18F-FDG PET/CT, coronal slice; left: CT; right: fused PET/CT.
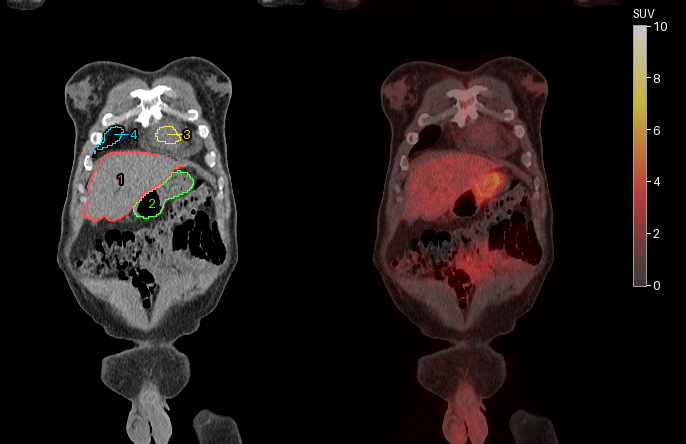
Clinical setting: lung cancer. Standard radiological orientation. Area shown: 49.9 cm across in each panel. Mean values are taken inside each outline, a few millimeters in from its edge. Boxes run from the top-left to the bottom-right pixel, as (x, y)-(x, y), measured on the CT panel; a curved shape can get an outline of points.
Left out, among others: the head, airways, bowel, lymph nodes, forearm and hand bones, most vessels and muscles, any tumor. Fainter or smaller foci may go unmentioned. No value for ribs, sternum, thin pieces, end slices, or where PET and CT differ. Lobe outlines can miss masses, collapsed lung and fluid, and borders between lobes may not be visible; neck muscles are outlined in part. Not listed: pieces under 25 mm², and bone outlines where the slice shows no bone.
The plane lies in the front part of the trunk.
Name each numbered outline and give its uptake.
1: liver, mean SUV 2.4
2: stomach with its contents, mean SUV 2.5; in or next to it: SUV up to 5.5 here
3: right ventricle
4: middle lobe of the right lung
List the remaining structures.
Gallbladder: (91, 219)-(95, 224)
Sternum: (140, 86)-(159, 125)
Right ribs: (102, 114)-(109, 125) and (91, 133)-(100, 143) and (84, 155)-(88, 168)
Left ribs: (190, 111)-(196, 121) and (199, 126)-(207, 138)